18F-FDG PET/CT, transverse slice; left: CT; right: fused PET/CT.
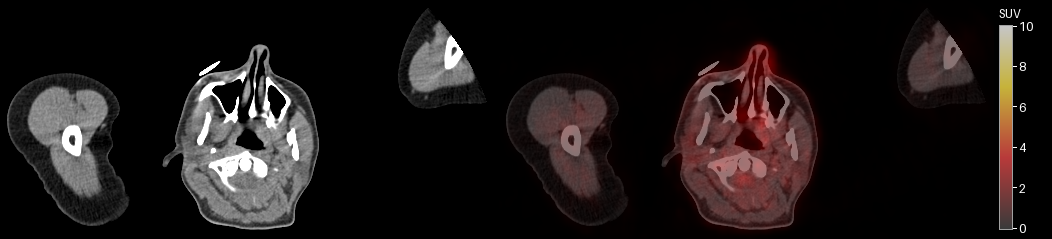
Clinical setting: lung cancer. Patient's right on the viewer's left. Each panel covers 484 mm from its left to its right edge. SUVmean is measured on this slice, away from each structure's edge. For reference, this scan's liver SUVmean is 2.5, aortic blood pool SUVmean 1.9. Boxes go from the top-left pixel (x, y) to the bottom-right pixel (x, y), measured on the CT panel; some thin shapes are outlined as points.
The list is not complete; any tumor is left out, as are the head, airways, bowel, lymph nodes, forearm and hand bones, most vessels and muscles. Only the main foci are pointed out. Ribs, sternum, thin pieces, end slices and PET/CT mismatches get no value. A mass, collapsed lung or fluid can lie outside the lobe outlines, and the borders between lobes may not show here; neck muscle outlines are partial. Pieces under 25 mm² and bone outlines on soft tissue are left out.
Level of the upper cervical spine.
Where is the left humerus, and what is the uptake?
At (445, 37) to (461, 68); SUVmean 0.6.
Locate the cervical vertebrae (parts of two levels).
Outline (244, 152) (249, 152) (250, 156) (241, 156) (238, 159) (237, 168) (232, 174) (227, 175) (226, 181) (210, 167) (210, 163) (241, 155) and (241, 157) to (250, 170) and (253, 159) to (266, 176).
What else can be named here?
Right humerus: (62, 124) to (81, 155); SUVmean 0.8